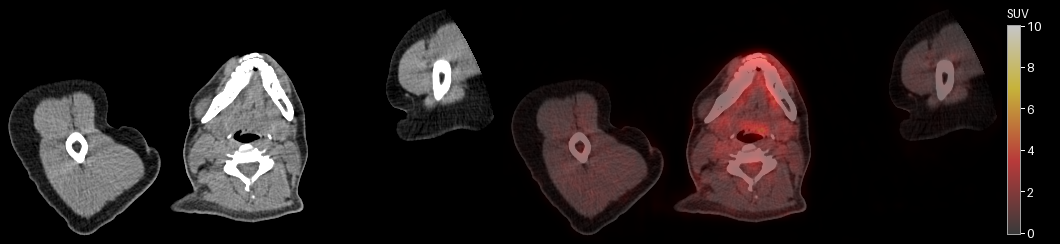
FDG PET/CT, transverse slice; CT on the left, PET fused with CT on the right.
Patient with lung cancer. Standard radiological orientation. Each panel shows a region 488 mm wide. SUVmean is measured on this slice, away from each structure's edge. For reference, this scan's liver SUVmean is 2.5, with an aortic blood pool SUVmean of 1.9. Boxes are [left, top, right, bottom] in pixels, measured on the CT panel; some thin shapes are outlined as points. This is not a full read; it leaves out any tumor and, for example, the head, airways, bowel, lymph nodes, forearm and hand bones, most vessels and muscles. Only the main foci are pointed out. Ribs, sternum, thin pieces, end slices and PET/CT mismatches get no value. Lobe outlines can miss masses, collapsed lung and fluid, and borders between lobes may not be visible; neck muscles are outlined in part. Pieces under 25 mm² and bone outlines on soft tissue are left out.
Level of the middle cervical spine.
Outlined structures:
- Left humerus: [433, 59, 450, 99]; SUVmean 0.7
- Right humerus: [66, 132, 86, 162]; SUVmean 1.2
- Cervical vertebrae (parts of two levels): [241, 144, 250, 149] and outline 255,149 259,152 264,150 260,156 269,158 272,163 254,180 251,178 261,165 258,160 236,163 235,168 249,180 245,189 247,184 240,177 225,171 225,164 233,160 228,155 249,153
There is a focus of increased uptake at the level of the middle of the neck, near the midline, in front of the spine (peak SUV 4.5 in this picture), at [242, 125, 263, 133]. Focal uptake at the level of the middle of the neck, over 4 cm in front of the spine, at [258, 78, 273, 106]: peak SUV 4.0 in this picture. A focus of increased uptake lies at the level of the middle of the neck, over 4 cm in front of the spine, near the midline, at [243, 55, 269, 64]; peak SUV 3.9 in this picture.